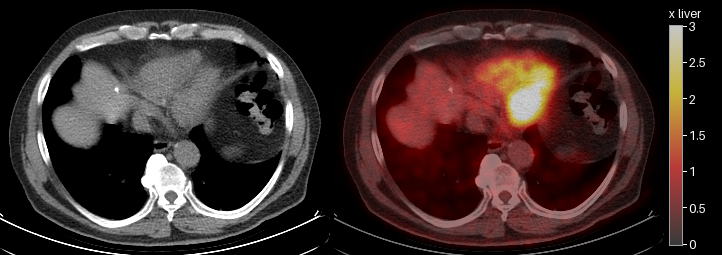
FDG PET/CT, axial slice; left: CT; right: fused PET/CT.
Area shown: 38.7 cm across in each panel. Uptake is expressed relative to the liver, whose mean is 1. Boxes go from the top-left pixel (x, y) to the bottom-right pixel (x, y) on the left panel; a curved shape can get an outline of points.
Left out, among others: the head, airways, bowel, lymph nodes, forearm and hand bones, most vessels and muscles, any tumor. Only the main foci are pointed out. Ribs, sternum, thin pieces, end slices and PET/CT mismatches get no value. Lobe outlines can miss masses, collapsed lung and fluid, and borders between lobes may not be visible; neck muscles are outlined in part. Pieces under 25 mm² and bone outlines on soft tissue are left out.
Level of the lung bases and upper abdomen.
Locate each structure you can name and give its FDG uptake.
On this slice:
Liver: (54, 64) to (128, 144); here 0.8 times the whole liver's mean
Left lower lobe: (190, 127) to (279, 209); mean uptake 0.3 times the liver's
Right lower lobe: (43, 120) to (151, 219); mean uptake 0.4 times the liver's
Right middle lobe: (43, 57) to (79, 119)
Left upper lobe: (241, 48) to (252, 59)
Myocardium: (168, 63) to (218, 124); peak over 3 x liver, where the scale ends
Right atrium: (127, 94) to (159, 120)
Left ventricle: (180, 104) to (188, 112)
Right ventricle: (135, 51) to (202, 100); mean uptake 1.4 times the liver's
Aorta: (174, 139) to (199, 167); mean uptake 0.6 times the liver's
Inferior vena cava: (133, 119) to (151, 132)
Left deep back muscles: (175, 209) to (215, 230); mean uptake 0.5 times the liver's
Right deep back muscles: (135, 211) to (167, 233); mean uptake 0.4 times the liver's
Sternum: (157, 34) to (163, 37)
Vertebrae (parts of three levels): (150, 162) to (184, 203) and (161, 203) to (180, 213) and (168, 213) to (172, 220)
Right ribs: (38, 77) to (48, 102) and (38, 136) to (49, 163) and outline (149, 188) (154, 189) (157, 197) (149, 211) (136, 220) (122, 225) (108, 226) (100, 224) (87, 215) (107, 222) (128, 219) (146, 205) (150, 198)
Left ribs: (268, 55) to (282, 77) and (286, 105) to (291, 130) and outline (279, 167) (280, 170) (266, 194) (246, 213) (233, 218) (201, 213) (185, 195) (185, 189) (190, 184) (193, 196) (206, 207) (215, 211) (235, 211) (253, 200)